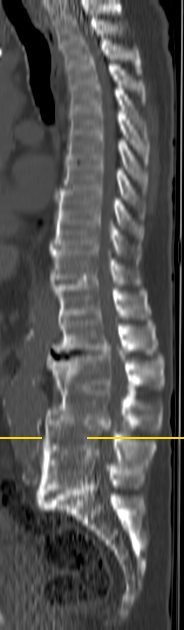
The yellow line on this side view shows where the following axial slice lies.
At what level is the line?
The line crosses the L4 vertebral body.
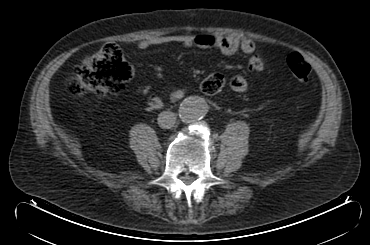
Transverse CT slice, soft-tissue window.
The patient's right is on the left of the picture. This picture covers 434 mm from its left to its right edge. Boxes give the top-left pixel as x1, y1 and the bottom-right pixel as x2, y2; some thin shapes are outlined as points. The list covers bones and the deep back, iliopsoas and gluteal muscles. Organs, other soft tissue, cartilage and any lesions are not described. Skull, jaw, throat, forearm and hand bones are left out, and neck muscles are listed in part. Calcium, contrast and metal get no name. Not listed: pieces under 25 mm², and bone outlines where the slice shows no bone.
The part of L3 is at x1=194 y1=193 x2=200 y2=197. L4 vertebra at x1=151 y1=126 x2=223 y2=204. The left deep back muscles are at x1=195 y1=187 x2=249 y2=222. Right deep back muscles at x1=124 y1=189 x2=184 y2=222. The left psoas is at x1=219 y1=123 x2=247 y2=173. Right psoas: x1=131 y1=126 x2=159 y2=170.